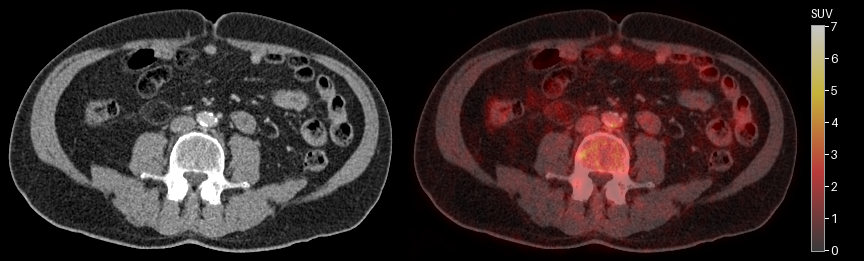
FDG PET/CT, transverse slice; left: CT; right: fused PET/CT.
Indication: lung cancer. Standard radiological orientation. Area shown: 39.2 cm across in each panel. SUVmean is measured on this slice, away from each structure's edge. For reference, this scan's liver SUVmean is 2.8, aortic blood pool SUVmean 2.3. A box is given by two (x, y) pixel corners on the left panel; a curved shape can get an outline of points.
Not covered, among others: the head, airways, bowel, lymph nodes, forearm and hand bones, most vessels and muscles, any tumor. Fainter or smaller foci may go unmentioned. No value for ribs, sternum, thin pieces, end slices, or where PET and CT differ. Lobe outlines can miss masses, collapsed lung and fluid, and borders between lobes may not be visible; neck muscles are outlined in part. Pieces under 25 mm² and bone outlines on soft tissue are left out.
The slice passes through the abdomen.
The left common iliac artery is at (209, 116)-(217, 126). Right common iliac artery at (196, 113)-(208, 124). Inferior vena cava, (170, 116)-(195, 130), SUVmean about 2.0, below the liver. The left deep back muscles are at (200, 193)-(266, 235), SUVmean about 0.7. The right deep back muscles are at (118, 187)-(186, 232), SUVmean about 0.8. Left psoas, (230, 136)-(259, 181), SUVmean about 0.9. The right psoas is at (132, 133)-(166, 172), SUVmean about 0.9. Vertebrae (parts of two levels) outline (189, 133) (202, 133) (215, 139) (222, 148) (223, 177) (230, 182) (246, 182) (248, 186) (224, 187) (220, 191) (219, 203) (212, 203) (212, 190) (201, 186) (209, 178) (202, 170) (183, 171) (186, 183) (175, 187) (175, 198) (167, 197) (169, 187) (162, 180) (141, 177) (143, 173) (166, 175) (173, 147) (181, 136) and (175, 185)-(186, 200) and (201, 188)-(211, 201): SUVmean about 2.5.